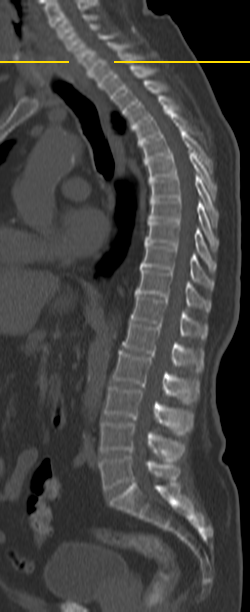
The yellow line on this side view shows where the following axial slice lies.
The line runs through the body of C6.
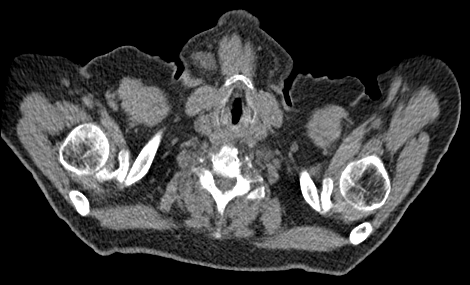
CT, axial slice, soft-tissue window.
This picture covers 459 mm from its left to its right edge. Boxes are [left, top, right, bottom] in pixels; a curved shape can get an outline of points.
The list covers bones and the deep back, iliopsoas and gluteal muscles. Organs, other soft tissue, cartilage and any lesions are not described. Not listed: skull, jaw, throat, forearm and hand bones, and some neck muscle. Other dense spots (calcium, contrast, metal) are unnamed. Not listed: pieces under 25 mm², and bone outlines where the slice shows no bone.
On this slice:
- Part of C5: [223, 146, 230, 150]
- C6 vertebra: [212, 149, 240, 171] and [246, 157, 250, 165]
- Part of C7: outline 195,167 210,172 214,185 223,194 231,191 238,182 236,176 229,176 226,172 239,171 241,177 259,175 262,180 249,182 248,190 235,194 220,213 217,201 201,182
- Part of T1: [249, 187, 263, 197]
- Left clavicle: [301, 171, 323, 213]
- Right clavicle: outline 158,133 159,142 146,171 134,182 122,185 142,150
- Left humerus: [339, 155, 389, 211]
- Right humerus: [59, 124, 108, 176]
- Left scapula: [319, 180, 352, 213] and [350, 222, 372, 244]
- Right scapula: [92, 152, 129, 185] and [69, 190, 88, 214]
- Left deep back muscles (part): [228, 198, 256, 231]
- Right deep back muscles (part): [183, 186, 213, 223]